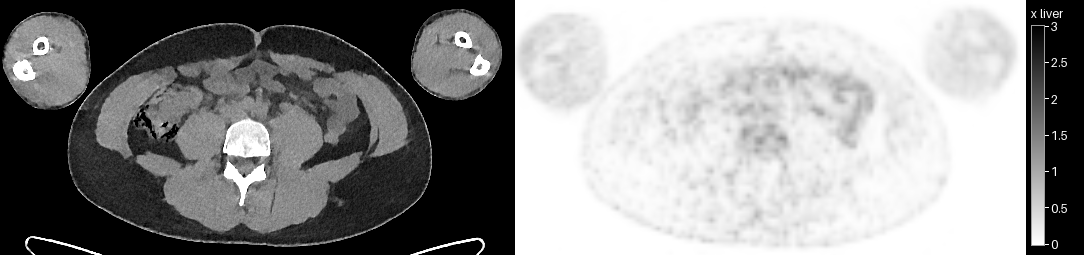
[18F]FDG PET/CT, axial view; left: CT; right: PET, darker meaning more uptake.
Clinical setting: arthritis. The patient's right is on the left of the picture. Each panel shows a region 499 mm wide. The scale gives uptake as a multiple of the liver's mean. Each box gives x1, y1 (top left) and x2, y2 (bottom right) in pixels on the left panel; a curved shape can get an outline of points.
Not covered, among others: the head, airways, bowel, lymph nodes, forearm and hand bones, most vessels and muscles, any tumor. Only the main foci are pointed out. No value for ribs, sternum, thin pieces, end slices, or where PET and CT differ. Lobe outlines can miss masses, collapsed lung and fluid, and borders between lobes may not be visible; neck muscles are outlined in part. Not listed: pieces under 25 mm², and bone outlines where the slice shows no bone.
Abdominal level.
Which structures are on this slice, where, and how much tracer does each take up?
Anatomy and uptake:
- Left common iliac artery: x1=255 y1=104 x2=267 y2=115
- Right common iliac artery: x1=243 y1=98 x2=253 y2=107
- Left deep back muscles: x1=249 y1=175 x2=325 y2=229; mean uptake 0.3 times the liver's
- Right deep back muscles: x1=166 y1=172 x2=237 y2=228; mean uptake 0.2 times the liver's
- Left psoas: x1=271 y1=115 x2=319 y2=163; mean uptake 0.2 times the liver's
- Right psoas: x1=178 y1=112 x2=225 y2=157; mean uptake 0.2 times the liver's
- Vertebra: x1=224 y1=121 x2=269 y2=157 and outline 229,166 242,180 254,174 259,167 266,177 266,180 253,182 246,189 241,208 241,192 238,186 231,179 222,176; mean uptake 0.7 times the liver's